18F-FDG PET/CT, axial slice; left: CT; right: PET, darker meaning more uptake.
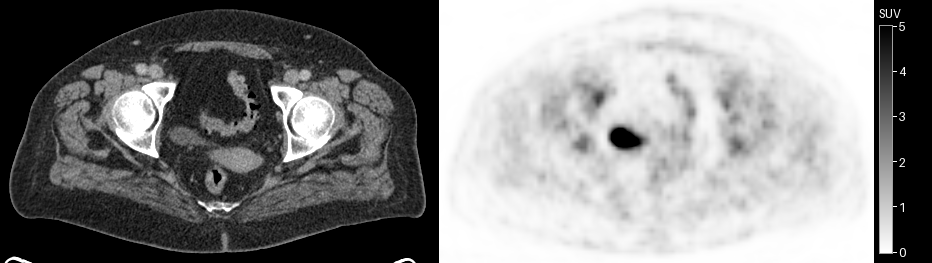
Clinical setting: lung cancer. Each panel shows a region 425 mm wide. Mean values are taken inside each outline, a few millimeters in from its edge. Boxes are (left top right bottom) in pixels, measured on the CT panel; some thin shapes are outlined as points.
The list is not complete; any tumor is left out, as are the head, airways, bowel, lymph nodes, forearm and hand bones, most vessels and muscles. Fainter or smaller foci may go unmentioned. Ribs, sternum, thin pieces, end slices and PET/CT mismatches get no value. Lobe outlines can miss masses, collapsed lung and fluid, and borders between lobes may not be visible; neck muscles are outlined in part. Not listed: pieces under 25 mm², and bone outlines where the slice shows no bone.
The slice passes through the pelvis.
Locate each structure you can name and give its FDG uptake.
Urinary bladder (171 126 201 144): peak above SUV 5, the top of the scale. Left femoral artery: (300 69 310 79). Right femoral artery: (135 64 147 73). The left femoral vein is at (285 69 299 83). Right femoral vein at (148 64 162 77). Left gluteus maximus (241 171 388 219): SUVmean 0.8. Right gluteus maximus (57 160 196 220): SUVmean 0.8. The left gluteus medius is at (343 129 377 165), SUVmean 1.2. Right gluteus medius (57 114 99 156): SUVmean 0.9. Left gluteus minimus: (335 115 354 145). Right gluteus minimus at outline 91,114 109,134 113,135 116,143 109,143 96,131 92,130 89,125 89,115. The left iliopsoas is at (309 78 341 97), SUVmean 0.8. Right iliopsoas, (103 72 137 87), SUVmean 0.9. The left ilium, acetabulum and superior pubic ramus are at outline 272,85 301,91 294,121 305,133 326,134 327,141 323,146 300,158 284,161 289,150 289,137 284,114 270,90, SUVmean 2.0. Right ilium, acetabulum and superior pubic ramus (116 82 175 156): SUVmean 2.0. Coccyx or lowest sacrum at (202 202 235 210). The left femur is at (291 95 334 139), SUVmean 1.3. Right femur (111 90 154 133): SUVmean 1.2.